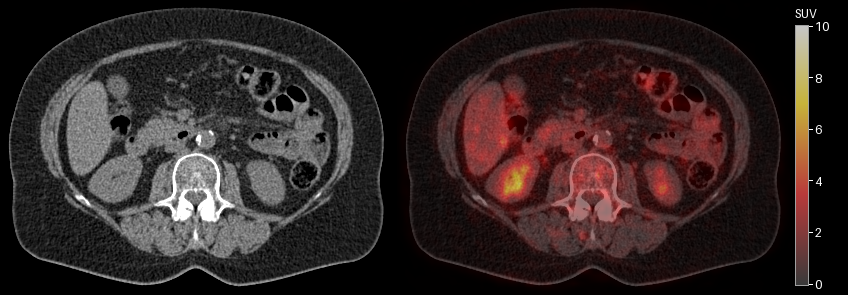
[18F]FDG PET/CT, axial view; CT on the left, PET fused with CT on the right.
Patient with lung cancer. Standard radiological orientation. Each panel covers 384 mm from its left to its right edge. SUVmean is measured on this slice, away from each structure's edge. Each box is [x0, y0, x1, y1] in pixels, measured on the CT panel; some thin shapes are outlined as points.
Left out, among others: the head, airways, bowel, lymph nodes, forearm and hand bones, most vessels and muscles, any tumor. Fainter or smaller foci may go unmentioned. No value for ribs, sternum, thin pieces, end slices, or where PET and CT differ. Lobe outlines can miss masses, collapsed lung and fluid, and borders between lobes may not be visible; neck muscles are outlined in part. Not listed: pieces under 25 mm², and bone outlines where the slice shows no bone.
Abdominal level.
Outlined structures:
- Gallbladder: [107, 75, 128, 98]; SUVmean about 1.2, below the liver
- Left kidney: [247, 160, 285, 204]; SUVmean about 2.4, similar to the liver
- Right kidney: [88, 156, 141, 202]; SUVmean about 4.0, above the liver
- Liver: [65, 80, 112, 175]; SUVmean about 2.2 away from the focus
- Pancreas: [144, 117, 178, 142]; SUVmean about 2.1, similar to the liver
- Aorta: [196, 131, 215, 147]; SUVmean about 1.7, below the liver
- Inferior vena cava: [165, 140, 183, 151]
- Left deep back muscles: [202, 212, 266, 255]; SUVmean about 0.8
- Right deep back muscles: [124, 211, 189, 253]; SUVmean about 0.8
- Left psoas: [224, 163, 240, 201]; SUVmean about 1.2
- Right psoas: [152, 165, 166, 198]; SUVmean about 1.4
- Vertebrae (parts of two levels): [155, 154, 234, 221] and [201, 206, 209, 219] and [181, 209, 189, 219]; SUVmean about 2.4
- Right rib: [76, 194, 89, 204]
On PET there is increased uptake at [262, 185, 268, 192], in or next to the left kidney (peak SUV 4.7 in this picture). On PET there is increased uptake at [106, 164, 131, 196], in or next to the right kidney (peak SUV 7.7 in this picture).
Focal uptake over the liver, at [104, 137, 108, 144]: peak SUV 4.6 in this picture.